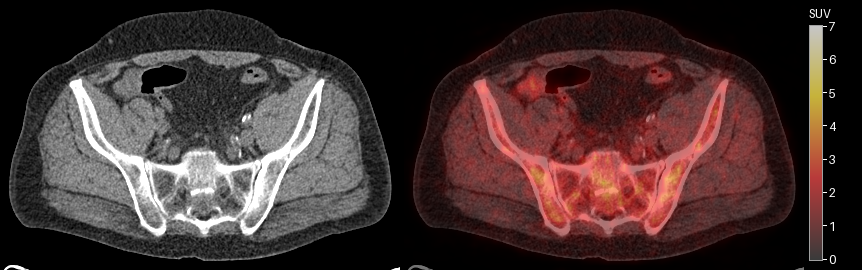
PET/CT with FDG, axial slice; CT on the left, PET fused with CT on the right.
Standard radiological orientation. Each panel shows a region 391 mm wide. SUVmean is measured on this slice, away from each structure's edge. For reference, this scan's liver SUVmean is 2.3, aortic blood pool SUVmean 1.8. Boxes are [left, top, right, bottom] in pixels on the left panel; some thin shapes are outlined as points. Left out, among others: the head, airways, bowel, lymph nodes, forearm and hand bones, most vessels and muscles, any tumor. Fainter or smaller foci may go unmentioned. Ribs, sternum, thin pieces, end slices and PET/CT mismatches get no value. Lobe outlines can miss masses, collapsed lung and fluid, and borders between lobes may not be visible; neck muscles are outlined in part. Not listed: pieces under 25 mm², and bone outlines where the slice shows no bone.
Pelvic level.
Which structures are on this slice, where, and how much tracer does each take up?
| Structure | Location | Uptake |
|---|---|---|
| left iliac artery | [242, 113, 250, 123] | - |
| right iliac artery | [154, 107, 163, 117] | - |
| left iliac vein | [239, 127, 253, 146] | - |
| right iliac vein | [156, 118, 167, 134] | - |
| left paraspinal muscles | [217, 224, 232, 232] | - |
| right paraspinal muscles | [173, 221, 196, 234] | - |
| left gluteus maximus | [264, 193, 364, 235] | mean SUV 0.7 |
| right gluteus maximus | [43, 190, 138, 235] | mean SUV 0.8 |
| left gluteus medius | [279, 96, 360, 198] | mean SUV 1.1 |
| right gluteus medius | [42, 107, 129, 200] | mean SUV 1.1 |
| left gluteus minimus | outline 328,89 338,93 340,100 330,119 326,140 315,155 296,161 296,156 313,138 322,93 | mean SUV 1.1 |
| right gluteus minimus | outline 68,96 75,101 82,132 104,160 83,155 74,143 65,108 | mean SUV 1.3 |
| left iliopsoas muscle | [250, 76, 315, 149] | mean SUV 1.2 |
| right iliopsoas muscle | [91, 90, 153, 152] | mean SUV 1.2 |
| left iliac bone | outline 321,79 323,86 312,138 287,164 266,217 250,234 245,234 240,221 247,214 253,198 254,182 260,169 257,164 268,153 283,146 293,134 305,101 | mean SUV 2.6 |
| right iliac bone | outline 76,79 81,79 104,135 120,150 139,156 146,164 144,171 150,194 166,226 163,234 156,235 142,225 125,176 88,140 79,104 70,86 70,82 | mean SUV 2.5 |
| sacrum | [145, 150, 258, 234] | mean SUV 2.5 |